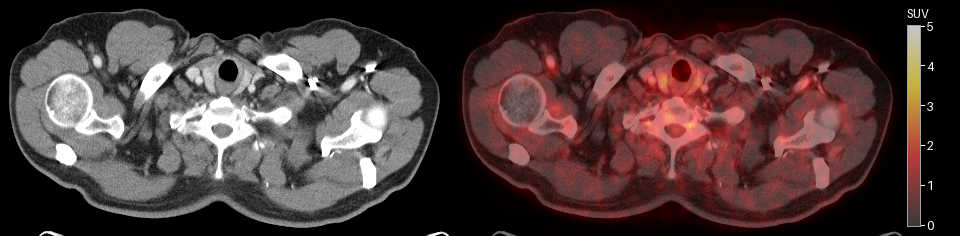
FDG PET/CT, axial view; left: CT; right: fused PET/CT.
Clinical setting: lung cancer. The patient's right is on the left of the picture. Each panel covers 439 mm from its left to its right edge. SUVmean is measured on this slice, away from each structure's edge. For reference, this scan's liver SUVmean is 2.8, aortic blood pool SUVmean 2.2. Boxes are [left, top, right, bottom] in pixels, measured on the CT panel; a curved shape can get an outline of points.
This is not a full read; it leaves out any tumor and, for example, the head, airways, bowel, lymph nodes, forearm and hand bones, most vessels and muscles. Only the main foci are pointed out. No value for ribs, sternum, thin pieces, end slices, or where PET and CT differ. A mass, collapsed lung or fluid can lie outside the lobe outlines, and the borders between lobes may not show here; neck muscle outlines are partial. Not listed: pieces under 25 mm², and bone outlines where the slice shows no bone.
Lower neck and top of the chest.
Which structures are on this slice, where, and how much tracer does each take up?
The left lobe of the thyroid is at [225, 57, 251, 91]. The right lobe of the thyroid is at [202, 58, 224, 90]. The left paraspinal muscles are at [227, 144, 257, 174], mean SUV 1.0. Right paraspinal muscles, [184, 139, 213, 169], mean SUV 1.2. Left clavicle, [261, 54, 301, 76], mean SUV 0.8. Right clavicle [140, 62, 172, 99]: mean SUV 1.0. Left humerus at [365, 101, 387, 133]. Right humerus, [45, 74, 93, 127], mean SUV 0.5. Left scapula, outline 359,110 364,110 366,121 380,131 376,141 366,143 359,150 376,170 376,180 371,187 363,185 359,160 352,151 337,149 324,156 321,147 324,137 342,134, mean SUV 0.9. Right scapula, [75, 110, 124, 137] and [55, 144, 75, 164], mean SUV 1.0. Vertebrae (parts of two levels) [210, 98, 230, 106] and outline 207,110 218,116 232,115 238,110 243,123 255,130 253,134 228,144 221,152 220,163 218,145 206,135 198,132 182,134 178,129 184,122 200,121 and [216, 169, 220, 177]: mean SUV 1.9. The right rib is at [170, 111, 195, 128]. Left rib: [251, 107, 290, 123].